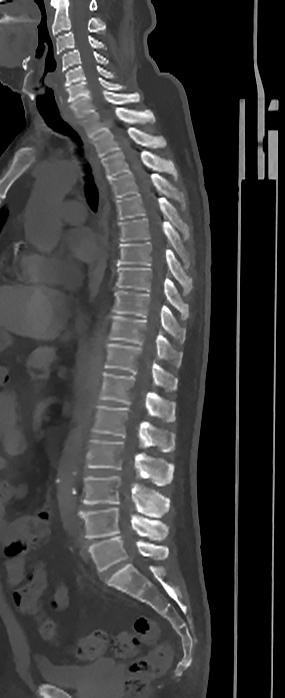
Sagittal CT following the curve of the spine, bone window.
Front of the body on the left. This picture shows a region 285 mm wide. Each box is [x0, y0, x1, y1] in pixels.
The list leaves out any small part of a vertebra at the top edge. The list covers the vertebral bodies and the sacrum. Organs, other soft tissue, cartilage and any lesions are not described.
Vertebral bodies, top to bottom:
C2: [53, 0, 71, 33] (cut by the top edge)
C3: [57, 33, 74, 49]
C4: [62, 50, 80, 67]
C5: [65, 68, 83, 82]
C6: [69, 82, 88, 98]
C7: [73, 97, 94, 116]
T1: [84, 115, 103, 135]
T2: [95, 132, 116, 153]
T3: [103, 153, 126, 175]
T4: [111, 174, 137, 197]
T5: [117, 196, 144, 217]
T6: [121, 218, 147, 240]
T7: [121, 244, 150, 264]
T8: [118, 268, 150, 289]
T9: [113, 292, 149, 315]
T10: [111, 316, 144, 343]
T11: [106, 346, 140, 369]
T12: [102, 374, 133, 403]
L1: [95, 406, 127, 435]
L2: [87, 440, 122, 467]
L3: [84, 478, 119, 503]
L4: [83, 508, 117, 537]
L5: [90, 538, 125, 569]
Sacrum and coccyx: [104, 562, 192, 675]